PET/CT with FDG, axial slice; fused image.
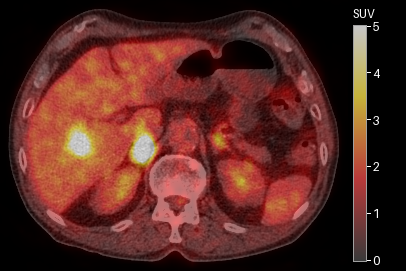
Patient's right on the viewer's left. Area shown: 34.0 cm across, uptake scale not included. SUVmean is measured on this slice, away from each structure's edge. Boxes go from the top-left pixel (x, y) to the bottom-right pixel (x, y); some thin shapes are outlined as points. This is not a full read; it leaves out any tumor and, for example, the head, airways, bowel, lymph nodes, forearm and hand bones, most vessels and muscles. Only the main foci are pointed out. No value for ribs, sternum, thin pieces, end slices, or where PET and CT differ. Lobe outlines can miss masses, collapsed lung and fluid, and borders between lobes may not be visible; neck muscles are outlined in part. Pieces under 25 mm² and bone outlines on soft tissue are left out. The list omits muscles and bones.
Abdominal level.
The left adrenal gland is at (208, 135) to (229, 153). Right adrenal gland (130, 142) to (151, 162): no mean, as the focus overlaps it. Left kidney (216, 158) to (264, 205): SUVmean 2.0. Right kidney, (90, 168) to (140, 214), SUVmean 2.3. The liver is at (25, 38) to (209, 211), SUVmean 2.1. The pancreas is at (241, 141) to (271, 162), SUVmean 1.1. Spleen (262, 175) to (311, 225): SUVmean 1.9. Stomach, (161, 40) to (275, 131), SUVmean 0.6. Aorta, (168, 121) to (198, 151), SUVmean 1.6. The inferior vena cava is at (133, 126) to (161, 145). Portal and splenic vein: (113, 114) to (124, 123) and (93, 123) to (106, 128) and (233, 140) to (241, 148).
There is a focus of increased uptake over the right adrenal gland (peak above SUV 5, the top of the scale), at (133, 134) to (154, 163).
There is also increased uptake at (68, 130) to (90, 155) (peak above SUV 5, the top of the scale).